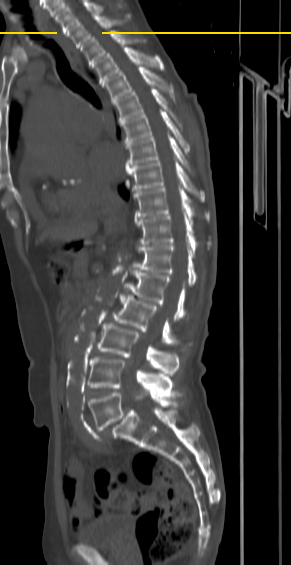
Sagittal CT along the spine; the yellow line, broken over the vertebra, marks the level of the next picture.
The line runs through the body of T2.
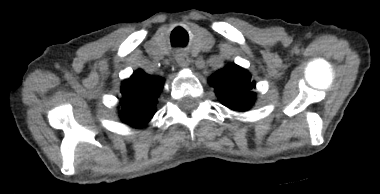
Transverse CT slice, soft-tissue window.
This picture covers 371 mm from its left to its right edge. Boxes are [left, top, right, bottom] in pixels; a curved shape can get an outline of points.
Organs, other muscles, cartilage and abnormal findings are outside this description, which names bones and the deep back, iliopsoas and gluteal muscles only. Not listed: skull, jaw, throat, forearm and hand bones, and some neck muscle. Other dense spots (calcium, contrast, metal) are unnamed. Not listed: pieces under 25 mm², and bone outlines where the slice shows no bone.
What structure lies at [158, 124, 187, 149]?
Right paraspinal muscles.
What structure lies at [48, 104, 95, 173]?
Right scapula.
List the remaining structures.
Right rib 3: [104, 121, 132, 133] and [150, 106, 166, 124]
Left scapula: [283, 79, 325, 144]
T2: [171, 74, 202, 98]
Left rib 1: [235, 58, 248, 67]
Left paraspinal muscles: [196, 120, 223, 144]
Left clavicle: [213, 22, 244, 44]
Left rib 3: outline 209,101 239,112 265,107 271,109 255,120 241,120 222,116
Right clavicle: [118, 30, 145, 57]
Left rib 2: [256, 82, 267, 93]
Right rib 1: [119, 69, 132, 78]
Right rib 2: [104, 96, 117, 107]
Part of T3: [160, 103, 222, 129]
Left humerus: [302, 57, 334, 91]